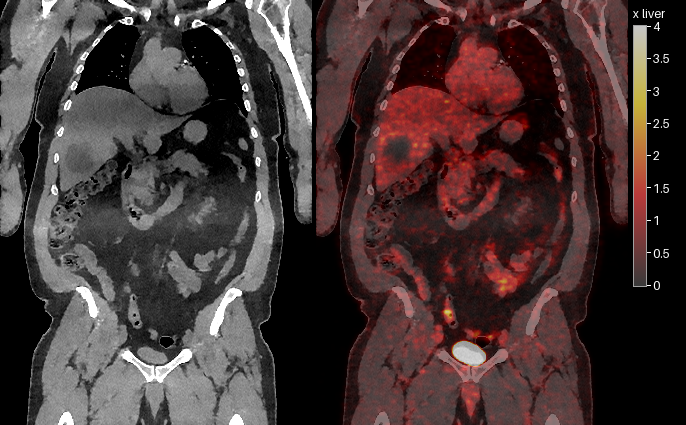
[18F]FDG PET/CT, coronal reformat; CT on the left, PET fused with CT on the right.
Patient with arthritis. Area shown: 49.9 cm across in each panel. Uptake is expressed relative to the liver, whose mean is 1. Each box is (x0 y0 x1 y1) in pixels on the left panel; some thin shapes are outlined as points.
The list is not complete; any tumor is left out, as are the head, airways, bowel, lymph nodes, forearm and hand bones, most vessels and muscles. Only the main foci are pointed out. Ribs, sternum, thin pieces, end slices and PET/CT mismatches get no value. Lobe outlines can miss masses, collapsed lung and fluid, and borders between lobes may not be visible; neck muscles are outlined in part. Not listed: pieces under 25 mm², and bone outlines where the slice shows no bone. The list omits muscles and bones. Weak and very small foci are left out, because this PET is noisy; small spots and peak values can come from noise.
The plane lies in the middle of the trunk.
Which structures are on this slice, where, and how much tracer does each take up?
Structures:
- Urinary bladder: (138 346 167 363); peak above 4 times the liver's mean, the top of the scale
- Left kidney: (194 215 200 221)
- Liver: (60 121 135 190) and outline 173,117 184,117 184,119 172,129 166,130 164,133 160,132 158,135 160,144 151,153 147,150 143,141 147,129 150,127 154,131 156,127 159,131 164,130 171,124 and outline 107,85 126,91 139,101 118,94 107,93 103,90 79,94 79,92 88,87; here 0.8 times the whole liver's mean
- Left lower lobe: outline 217,96 232,96 237,97 238,99 242,99 246,114 243,113 243,111 240,109 238,102 230,96 221,96 220,98 214,98
- Right middle lobe: (76 61 131 90); mean uptake 0.3 times the liver's
- Left upper lobe: (182 25 242 98); mean uptake 0.3 times the liver's
- Right upper lobe: (85 24 139 64); mean uptake 0.3 times the liver's
- Pancreas: (133 161 156 204) and (168 150 207 174); mean uptake 0.8 times the liver's
- Spleen: (238 139 247 148)
- Stomach: (183 119 207 143); mean uptake 0.7 times the liver's
- Myocardium: outline 183,66 193,67 201,75 206,87 206,95 203,103 198,108 187,113 177,113 169,106 168,97 170,97 174,105 184,109 193,105 200,94 200,86 193,76 175,73 178,67; mean uptake 0.7 times the liver's
- Right atrium: (129 60 163 104); mean uptake 1.1 times the liver's
- Left ventricle: (164 71 199 108); mean uptake 1.1 times the liver's
- Aorta: (144 37 169 79); mean uptake 1.1 times the liver's
- Left external iliac or femoral artery: (185 329 191 335)
- Right iliac artery: (120 324 126 330)
- Left external iliac or femoral vein: (182 334 190 345)
- Right external iliac or femoral vein: (118 330 126 344)
- Portal and splenic vein: (119 135 132 148) and (168 167 174 170)
- Pulmonary artery: (163 47 179 63); mean uptake 1.1 times the liver's
Further areas of uptake in the abdomen or pelvis: (127 310 134 318) and (185 286 188 289); brightest of these: peak uptake 3.4 times the liver's mean.